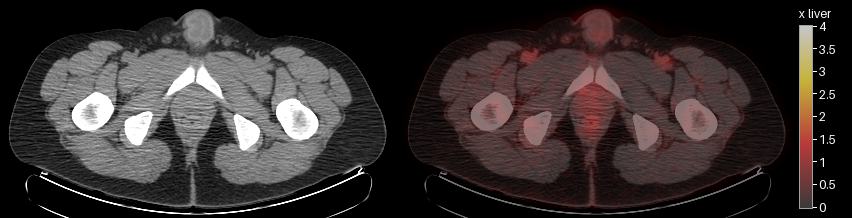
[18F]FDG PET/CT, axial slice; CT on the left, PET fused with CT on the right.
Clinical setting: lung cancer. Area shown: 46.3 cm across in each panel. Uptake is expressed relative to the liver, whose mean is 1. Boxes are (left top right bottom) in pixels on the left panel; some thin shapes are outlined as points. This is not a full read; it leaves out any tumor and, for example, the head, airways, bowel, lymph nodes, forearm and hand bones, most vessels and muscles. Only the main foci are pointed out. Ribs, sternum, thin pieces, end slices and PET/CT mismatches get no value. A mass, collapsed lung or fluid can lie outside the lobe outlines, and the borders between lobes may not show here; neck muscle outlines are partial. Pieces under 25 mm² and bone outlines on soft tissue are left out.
Pelvis.
[{"structure": "left gluteus maximus", "location": "(217 144 315 182)", "uptake": "about 0.2 x liver"}, {"structure": "right gluteus maximus", "location": "(66 137 169 180)", "uptake": "about 0.2 x liver"}, {"structure": "left iliopsoas muscle", "location": "(276 69 294 98)", "uptake": "about 0.2 x liver"}, {"structure": "right iliopsoas muscle", "location": "(96 64 116 91)", "uptake": "about 0.3 x liver"}, {"structure": "left ischium", "location": "(234 115 259 149)", "uptake": "about 0.3 x liver"}, {"structure": "left pubis", "location": "(196 66 222 98)", "uptake": "about 0.4 x liver"}, {"structure": "right ischium", "location": "(125 111 151 144)", "uptake": "about 0.4 x liver"}, {"structure": "right pubis", "location": "(167 67 193 95)"}, {"structure": "left femur", "location": "(276 98 318 140)", "uptake": "about 0.4 x liver"}, {"structure": "right femur", "location": "(72 92 113 130)", "uptake": "about 0.4 x liver"}]